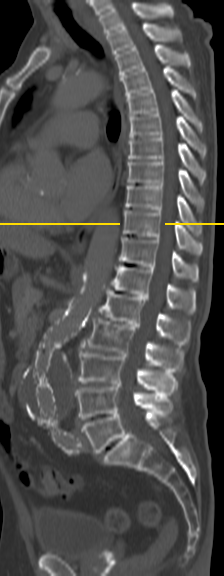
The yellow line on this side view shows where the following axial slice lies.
The line crosses the T10 vertebral body.
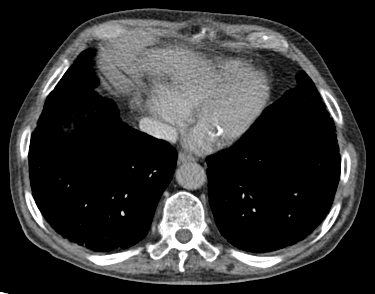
CT, axial slice, soft-tissue window.
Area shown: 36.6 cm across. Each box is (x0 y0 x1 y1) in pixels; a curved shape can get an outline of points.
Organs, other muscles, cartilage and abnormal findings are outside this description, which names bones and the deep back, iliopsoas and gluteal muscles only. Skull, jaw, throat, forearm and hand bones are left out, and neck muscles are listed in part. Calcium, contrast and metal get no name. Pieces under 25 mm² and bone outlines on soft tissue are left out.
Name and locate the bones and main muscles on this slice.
Anatomy:
Part of T9: (179 252 187 270)
T10 vertebra: (150 192 218 261)
Left 7th rib: (322 91 341 124)
Left 8th rib: (340 152 349 182)
Left 9th rib: (313 205 339 242)
Left 10th rib: (231 249 279 265)
Right 7th rib: (42 65 67 96)
Right 8th rib: (20 129 30 158)
Right 9th rib: (26 192 45 228)
Right 10th rib: (89 249 138 264)
Left deep back muscles: (186 254 238 273)
Right deep back muscles: (131 254 176 272)